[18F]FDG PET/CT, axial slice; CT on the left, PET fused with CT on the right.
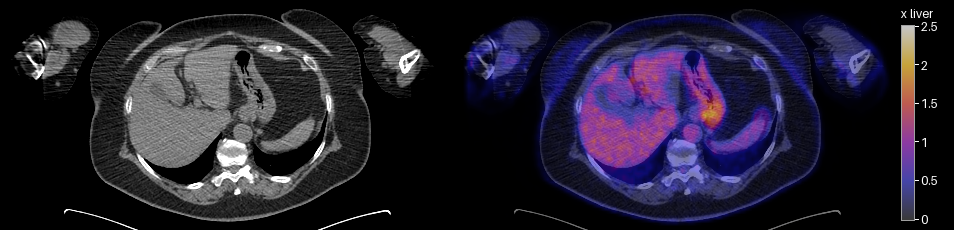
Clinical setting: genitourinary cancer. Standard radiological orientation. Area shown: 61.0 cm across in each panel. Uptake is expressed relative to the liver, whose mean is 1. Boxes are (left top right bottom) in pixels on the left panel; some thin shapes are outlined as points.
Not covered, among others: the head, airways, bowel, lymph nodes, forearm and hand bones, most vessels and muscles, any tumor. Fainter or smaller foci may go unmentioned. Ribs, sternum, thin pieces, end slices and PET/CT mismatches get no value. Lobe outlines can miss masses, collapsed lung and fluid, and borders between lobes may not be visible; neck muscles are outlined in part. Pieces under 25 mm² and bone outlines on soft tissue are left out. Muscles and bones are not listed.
Lower chest and upper abdomen.
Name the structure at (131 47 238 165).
Liver, here 0.9 times the whole liver's mean.
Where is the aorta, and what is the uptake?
At (233 125 252 142); mean uptake 0.9 times the liver's.
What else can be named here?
Portal and splenic vein: (191 92 200 106)
Inferior vena cava: (217 119 229 129)
Stomach: (234 51 274 118); mean uptake 1.0 times the liver's; in or next to it: peak uptake 2.0 times the liver's mean
Right lower lobe: outline 221,133 213,151 211,169 202,179 194,183 179,183 168,179 146,162 163,167 186,165 197,159; mean uptake 0.4 times the liver's
Gallbladder: (153 87 163 97)
Spleen: (263 120 312 149); mean uptake 0.8 times the liver's
Left lower lobe: outline 324,117 324,127 317,148 311,157 297,169 283,175 273,175 256,164 253,153 255,145 270,154 296,148 319,131; mean uptake 0.3 times the liver's